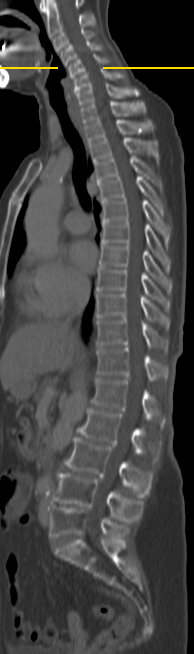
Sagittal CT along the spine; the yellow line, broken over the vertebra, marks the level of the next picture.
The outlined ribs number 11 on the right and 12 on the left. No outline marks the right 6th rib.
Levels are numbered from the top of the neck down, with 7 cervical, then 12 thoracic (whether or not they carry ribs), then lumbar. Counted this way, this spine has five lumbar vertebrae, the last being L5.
The slice is at C5.
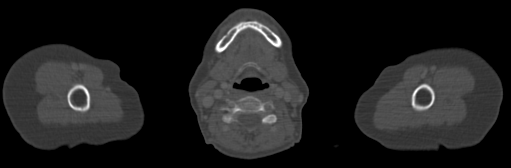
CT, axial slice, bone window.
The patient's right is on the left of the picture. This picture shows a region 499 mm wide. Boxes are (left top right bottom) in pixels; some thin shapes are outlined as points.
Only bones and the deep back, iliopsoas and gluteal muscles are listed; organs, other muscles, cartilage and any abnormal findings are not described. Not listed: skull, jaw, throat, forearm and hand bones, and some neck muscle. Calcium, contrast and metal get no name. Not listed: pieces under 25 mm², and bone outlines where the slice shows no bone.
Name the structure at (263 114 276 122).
Part of C6.
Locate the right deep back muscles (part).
At (226 134 236 140).
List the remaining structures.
C5 vertebra: (221 95 274 113) and (223 114 233 122)
Left humerus: (411 84 434 111)
Right humerus: (67 84 90 112)
Left deep back muscles (part): (257 131 270 142)